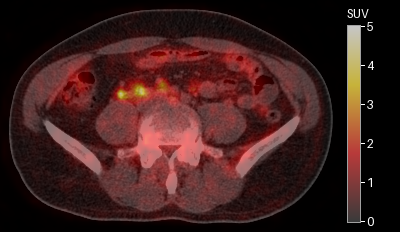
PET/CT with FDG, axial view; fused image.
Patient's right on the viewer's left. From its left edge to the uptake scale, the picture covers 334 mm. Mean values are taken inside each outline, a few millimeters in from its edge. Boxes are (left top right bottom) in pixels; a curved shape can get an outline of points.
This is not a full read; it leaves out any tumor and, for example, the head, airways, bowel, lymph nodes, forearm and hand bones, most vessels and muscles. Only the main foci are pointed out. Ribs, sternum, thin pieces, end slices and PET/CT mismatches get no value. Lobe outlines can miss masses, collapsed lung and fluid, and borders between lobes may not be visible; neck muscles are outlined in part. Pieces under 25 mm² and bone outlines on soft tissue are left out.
Level of the iliac crests.
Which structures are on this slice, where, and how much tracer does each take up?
| Structure | Location | Uptake |
|---|---|---|
| left common iliac artery | (181 94 191 102) | - |
| right common iliac artery | (154 89 166 99) | - |
| left common iliac vein | (155 97 176 103) | - |
| right common iliac vein | (137 97 154 111) | - |
| left deep back muscles | (180 163 237 210) | SUVmean 0.7 |
| right deep back muscles | (104 164 165 208) | SUVmean 0.7 |
| left psoas | (200 103 243 140) | SUVmean 0.8 |
| right psoas | (97 101 137 142) | SUVmean 0.9 |
| left ilium | outline 296,116 300,117 297,128 284,141 265,151 241,176 236,166 242,155 | SUVmean 0.8 |
| right ilium | outline 44,120 85,146 100,163 100,173 96,174 56,142 47,131 | SUVmean 0.8 |
| vertebrae (parts of two levels) | (118 117 221 167) and (178 157 189 161) and (165 175 175 191) | SUVmean 1.4 |